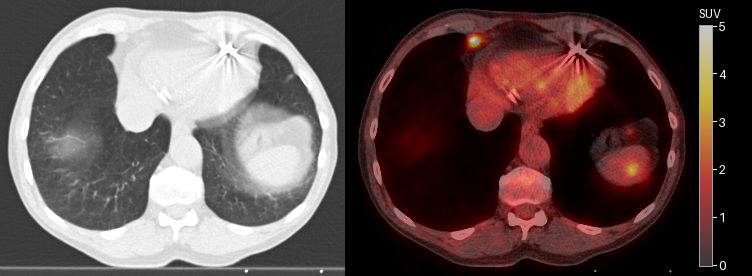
PET/CT with FDG, axial slice (lung window); left: CT; right: fused PET/CT.
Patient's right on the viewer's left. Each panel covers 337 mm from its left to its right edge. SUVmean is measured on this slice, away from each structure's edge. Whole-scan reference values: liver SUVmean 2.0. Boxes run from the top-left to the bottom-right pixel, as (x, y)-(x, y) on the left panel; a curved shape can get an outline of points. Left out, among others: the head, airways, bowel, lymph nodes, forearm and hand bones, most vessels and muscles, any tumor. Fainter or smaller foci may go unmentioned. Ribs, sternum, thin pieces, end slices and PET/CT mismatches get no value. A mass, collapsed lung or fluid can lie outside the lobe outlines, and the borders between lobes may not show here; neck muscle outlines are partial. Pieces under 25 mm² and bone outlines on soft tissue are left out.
Level of the lung bases and upper abdomen.
| Structure | Location | Uptake |
|---|---|---|
| left lower lobe | (192, 81)-(322, 226) | SUVmean 0.2, well below the liver |
| right lower lobe | (27, 99)-(171, 229) | SUVmean 0.3, well below the liver |
| right middle lobe | (29, 33)-(117, 134) | SUVmean 0.3, well below the liver |
| left upper lobe | (258, 44)-(302, 83) | SUVmean 0.2, well below the liver |
| spleen | (247, 145)-(298, 184) | SUVmean 1.7, similar to the liver |
| stomach | (244, 129)-(268, 151) | - |
| myocardium | (206, 73)-(245, 109) | - |
| right ventricle | (155, 61)-(192, 89) | - |
| aorta | (170, 135)-(200, 166) | SUVmean 1.4, below the liver |
| inferior vena cava | (118, 101)-(154, 131) | SUVmean 1.5, below the liver |
| left deep back muscles | (181, 222)-(246, 251) | SUVmean 0.6 |
| right deep back muscles | (112, 224)-(169, 252) | SUVmean 0.8 |
| vertebrae (parts of two levels) | (150, 167)-(200, 189) and (187, 210)-(195, 217) and (159, 213)-(165, 220) and (161, 218)-(197, 238) | - |
| right ribs | (32, 70)-(44, 91) and (21, 118)-(28, 137) and (24, 161)-(31, 183) and (45, 207)-(64, 225) and (101, 229)-(123, 238) | - |
| left ribs | (298, 70)-(311, 88) and (319, 112)-(328, 128) and (319, 150)-(325, 166) and (286, 202)-(305, 221) and (230, 226)-(252, 234) | - |
Focal uptake in the chest, right of the midline, at (120, 36)-(132, 46): peak above SUV 5, the top of the scale.